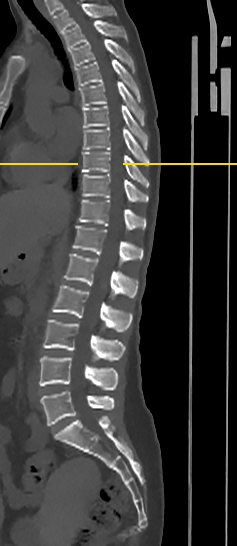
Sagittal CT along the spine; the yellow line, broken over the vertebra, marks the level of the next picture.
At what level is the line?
The line crosses the T9 vertebral body.
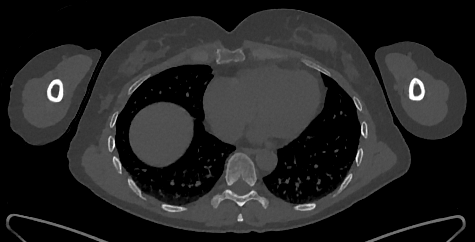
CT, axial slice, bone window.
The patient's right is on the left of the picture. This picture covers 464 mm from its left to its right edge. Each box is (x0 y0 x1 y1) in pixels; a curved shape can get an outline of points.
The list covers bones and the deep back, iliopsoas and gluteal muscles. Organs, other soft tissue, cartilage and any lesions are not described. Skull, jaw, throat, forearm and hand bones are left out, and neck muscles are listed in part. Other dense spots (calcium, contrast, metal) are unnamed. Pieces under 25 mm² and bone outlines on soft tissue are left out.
The part of T8 is at (237 213 242 221). T9: (226 153 256 186) and (211 190 268 207). Left rib 4 at (303 61 330 75). Left rib 5 at (354 96 360 110). Left rib 6: (361 122 367 138). The left rib 7 is at (355 148 362 166). Left rib 8: (332 173 351 197). Left rib 9: (294 204 314 210). Right rib 4: (127 74 150 93). Right rib 5 at (109 111 117 127). The right rib 6 is at (107 136 114 152). The right rib 7 is at (112 156 120 173). The right rib 8 is at (127 179 145 200). Right rib 9: (161 204 187 212). The sternum is at (216 49 244 62). Left humerus at (408 76 426 100). The right humerus is at (46 78 63 102). The left paraspinal muscles are at (246 204 291 221). The right paraspinal muscles are at (195 202 236 221).